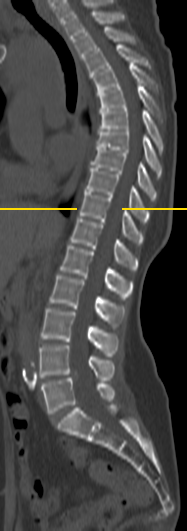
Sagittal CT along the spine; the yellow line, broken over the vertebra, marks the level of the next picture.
The line crosses the T11 vertebral body.
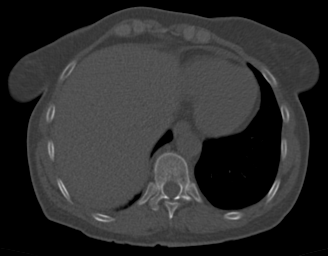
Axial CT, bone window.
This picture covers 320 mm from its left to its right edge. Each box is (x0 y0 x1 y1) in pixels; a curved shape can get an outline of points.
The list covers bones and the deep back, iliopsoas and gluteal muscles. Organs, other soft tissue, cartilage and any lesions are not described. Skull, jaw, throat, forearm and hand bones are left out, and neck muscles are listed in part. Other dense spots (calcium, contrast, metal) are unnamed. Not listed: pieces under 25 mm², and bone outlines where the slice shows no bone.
| Structure | Location |
|---|---|
| part of T10 | (165 202 176 218) |
| T11 vertebra | (148 153 192 209) |
| left 6th rib | (261 68 275 84) |
| left 7th rib | (281 104 287 121) |
| left 8th rib | (282 138 286 157) |
| left 9th rib | (267 179 280 201) |
| left 10th rib | (225 212 243 218) |
| left 11th rib | (189 183 199 200) |
| right 6th rib | (60 61 75 78) |
| right 7th rib | (47 104 53 120) |
| right 8th rib | (48 141 53 158) |
| right 9th rib | (57 178 70 201) |
| right 10th rib | (91 213 112 221) |
| right 11th rib | (137 183 154 204) |
| left deep back muscles | (176 207 223 231) |
| right deep back muscles | (117 207 166 231) |